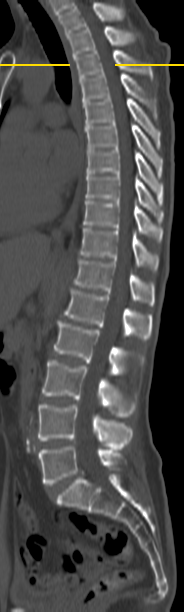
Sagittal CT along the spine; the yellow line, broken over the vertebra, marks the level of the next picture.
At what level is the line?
The line crosses the T4 vertebral body.
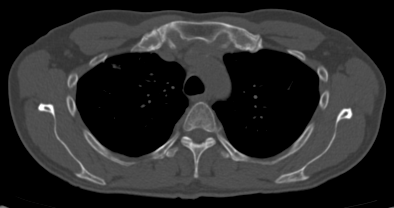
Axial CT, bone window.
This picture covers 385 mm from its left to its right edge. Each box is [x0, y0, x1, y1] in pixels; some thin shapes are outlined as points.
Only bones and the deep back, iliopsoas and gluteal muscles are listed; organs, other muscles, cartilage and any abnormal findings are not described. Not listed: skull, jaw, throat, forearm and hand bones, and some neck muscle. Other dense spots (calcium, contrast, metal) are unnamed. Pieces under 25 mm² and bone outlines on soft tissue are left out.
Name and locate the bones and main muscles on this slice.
Structures:
- T4 vertebra: [183, 102, 216, 132] and outline 181,139 191,140 195,144 214,140 213,146 207,147 200,153 196,176 194,175 194,153 181,143
- Part of T5: [166, 148, 176, 156] and [221, 151, 228, 156]
- Left 1st rib: [240, 28, 262, 52]
- Left 2nd rib: [288, 50, 305, 59]
- Left 3rd rib: [317, 67, 327, 81]
- Left 4th rib: [320, 91, 328, 109]
- Left 5th rib: outline 312,124 313,124 313,127 311,128 310,135 309,135 307,137 307,139 303,142 302,146 301,146 299,149 295,150 294,152 292,152 290,155 284,156 283,158 281,158 280,160 278,160 276,163 272,163 271,164 263,164 262,163 258,163 257,161 251,161 250,160 244,161 243,160 232,158 216,135 216,132 219,127 220,128 220,134 223,138 237,151 243,154 244,156 250,157 250,160 251,161 271,162 274,161 275,159 277,159 278,157 283,156 284,154 287,154 289,152 289,150 294,146 294,144 295,142 297,141 298,137 304,132 304,130 305,130 309,125
- Right 1st rib: [131, 31, 156, 50]
- Right 2nd rib: [89, 54, 106, 66]
- Right 3rd rib: [67, 74, 77, 87]
- Right 4th rib: [67, 96, 76, 115]
- Right 5th rib: outline 84,131 88,131 112,156 121,161 134,163 121,164 110,160 87,141 and [151, 131, 179, 158]
- Sternum: [169, 21, 229, 42]
- Left clavicle: [222, 42, 229, 46]
- Right clavicle: [166, 39, 175, 47]
- Left scapula: outline 343,108 350,108 351,117 338,122 330,146 305,168 307,177 277,182 275,180 281,174 299,169 326,148 335,129 337,115
- Right scapula: outline 40,103 52,104 58,136 88,171 104,180 103,184 77,175 80,170 78,163 56,137 53,117 38,109
- Left deep back muscles: [201, 150, 233, 176]
- Right deep back muscles: [160, 150, 191, 176]